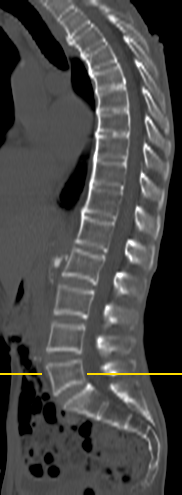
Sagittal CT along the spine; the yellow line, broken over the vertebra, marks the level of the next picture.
The slice is at L5.
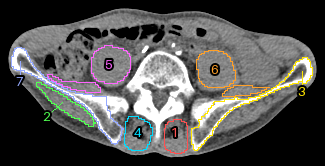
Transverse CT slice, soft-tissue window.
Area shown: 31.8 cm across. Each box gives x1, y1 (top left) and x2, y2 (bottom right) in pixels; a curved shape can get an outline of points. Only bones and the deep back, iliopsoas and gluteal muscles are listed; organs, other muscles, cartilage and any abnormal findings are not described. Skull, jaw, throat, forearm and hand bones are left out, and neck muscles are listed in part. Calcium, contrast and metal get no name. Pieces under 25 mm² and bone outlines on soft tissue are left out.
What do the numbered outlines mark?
1: left deep back muscles
2: right gluteus medius
3: left ilium
4: right deep back muscles
5: right psoas and iliacus
6: left iliopsoas
7: right ilium
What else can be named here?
L5 vertebra: x1=127 y1=51 x2=192 y2=135
Sacrum: x1=107 y1=96 x2=127 y2=112 and x1=191 y1=101 x2=212 y2=118
Left gluteus medius: outline 287,87 295,87 295,90 254,120 227,132 219,130 222,122 234,111